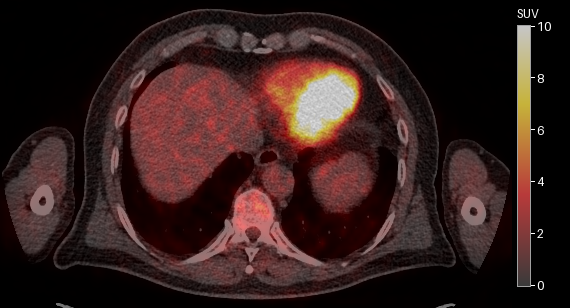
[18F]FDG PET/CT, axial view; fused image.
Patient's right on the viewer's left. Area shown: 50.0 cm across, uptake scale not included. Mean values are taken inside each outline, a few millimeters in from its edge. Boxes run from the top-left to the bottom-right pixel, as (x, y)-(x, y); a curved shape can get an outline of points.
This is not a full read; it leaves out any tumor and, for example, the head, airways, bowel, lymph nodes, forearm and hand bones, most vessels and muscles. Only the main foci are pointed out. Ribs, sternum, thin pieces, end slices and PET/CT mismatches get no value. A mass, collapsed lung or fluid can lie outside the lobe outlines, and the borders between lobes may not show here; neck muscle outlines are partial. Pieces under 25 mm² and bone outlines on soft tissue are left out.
Level of the lung bases and upper abdomen.
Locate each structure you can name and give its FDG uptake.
[{"structure": "liver", "location": "(131, 64)-(256, 199)", "uptake": "SUVmean about 1.9"}, {"structure": "left lower lobe", "location": "(281, 149)-(396, 257)", "uptake": "SUVmean about 0.8"}, {"structure": "right lower lobe", "location": "outline (127, 124) (128, 151) (137, 182) (144, 192) (161, 203) (179, 203) (190, 198) (232, 153) (237, 157) (241, 153) (250, 155) (253, 166) (234, 190) (222, 226) (196, 251) (164, 253) (147, 242) (135, 228) (121, 188)", "uptake": "SUVmean about 0.6"}, {"structure": "right middle lobe", "location": "(137, 63)-(174, 94)"}, {"structure": "spleen", "location": "(314, 153)-(368, 206)", "uptake": "SUVmean about 1.7"}, {"structure": "myocardium", "location": "(288, 67)-(359, 143)", "uptake": "SUVmean about 9.4"}, {"structure": "left ventricle", "location": "(314, 77)-(351, 117)", "uptake": "over SUV 10, where the scale ends"}, {"structure": "right ventricle", "location": "(258, 58)-(336, 114)", "uptake": "SUVmean about 4.3"}, {"structure": "aorta", "location": "(263, 164)-(294, 197)", "uptake": "SUVmean about 1.7"}, {"structure": "inferior vena cava", "location": "(232, 126)-(263, 151)", "uptake": "SUVmean about 1.2"}, {"structure": "left deep back muscles", "location": "(255, 250)-(308, 280)", "uptake": "SUVmean about 1.1"}, {"structure": "right deep back muscles", "location": "(194, 249)-(245, 279)", "uptake": "SUVmean about 0.9"}, {"structure": "left humerus", "location": "(461, 196)-(485, 225)", "uptake": "SUVmean about 0.8"}, {"structure": "right humerus", "location": "(30, 185)-(53, 215)", "uptake": "SUVmean about 0.8"}, {"structure": "sternum", "location": "(253, 47)-(271, 52)"}, {"structure": "vertebrae (parts of three levels)", "location": "(231, 189)-(274, 243) and (246, 247)-(257, 260) and (246, 266)-(251, 273)", "uptake": "SUVmean about 2.8"}, {"structure": "right ribs", "location": "(131, 70)-(143, 88) and (115, 107)-(126, 128) and (112, 147)-(117, 172) and (118, 207)-(146, 249) and outline (226, 221) (230, 222) (233, 231) (221, 249) (203, 259) (185, 262) (211, 246) (225, 229)"}, {"structure": "left ribs", "location": "(377, 78)-(393, 99) and (398, 120)-(407, 145) and (398, 160)-(404, 186) and (361, 213)-(393, 254) and outline (275, 222) (283, 236) (296, 249) (320, 264) (306, 262) (285, 253) (271, 233) (271, 227)"}]